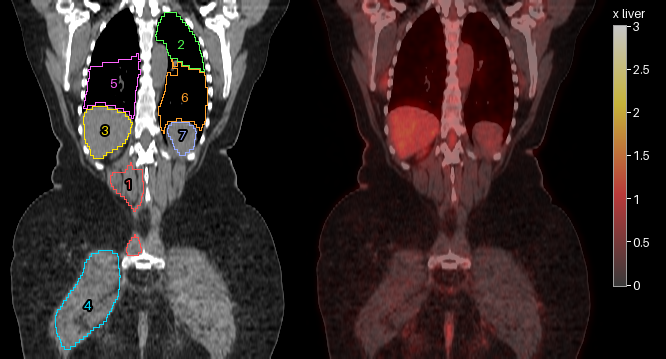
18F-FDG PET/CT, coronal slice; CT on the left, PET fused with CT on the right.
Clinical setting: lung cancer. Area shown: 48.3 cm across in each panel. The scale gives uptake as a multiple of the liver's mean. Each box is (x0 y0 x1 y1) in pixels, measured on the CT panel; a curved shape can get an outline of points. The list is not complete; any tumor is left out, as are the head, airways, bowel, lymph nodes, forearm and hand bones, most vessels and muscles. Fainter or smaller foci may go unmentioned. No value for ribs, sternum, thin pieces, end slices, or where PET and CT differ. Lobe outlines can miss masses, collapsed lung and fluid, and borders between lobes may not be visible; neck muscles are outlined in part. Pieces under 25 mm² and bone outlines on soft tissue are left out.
The plane lies in the back part of the trunk.
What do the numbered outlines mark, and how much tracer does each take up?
1: right paraspinal muscles, about 0.3 x liver
2: upper lobe of the left lung, about 0.3 x liver
3: liver, mean uptake on this slice 1.1 times the whole liver's mean
4: right gluteus maximus, about 0.3 x liver
5: lower lobe of the right lung, about 0.4 x liver
6: lower lobe of the left lung, about 0.3 x liver
7: spleen, about 0.6 x liver
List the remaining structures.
Right kidney: (110 150 118 158)
Upper lobe of the right lung: (90 9 137 65); about 0.3 x liver
Aorta: (152 44 167 86); about 0.7 x liver
Left paraspinal muscles: (149 156 182 224) and (147 231 161 255); about 0.3 x liver
Left gluteus maximus: (165 250 232 355); about 0.2 x liver
Sacrum: (122 250 164 267); about 0.4 x liver
Left clavicle: (200 3 214 15)
Right clavicle: (84 0 98 11)
Left humerus: (223 3 237 21)
Right humerus: (56 0 73 18); about 0.5 x liver
Left scapula: outline 219,12 228,22 228,27 224,31 224,40 228,44 230,62 230,80 227,96 224,96 224,66 219,37 215,30 212,30 211,27 206,27 206,16 208,19 214,19 215,16 219,15 and (224 0 234 5); about 0.4 x liver
Right scapula: outline 73,9 80,9 81,12 88,9 89,18 79,27 76,27 72,34 66,90 66,59 64,53 67,49 68,28 65,19 71,15; about 0.4 x liver
Vertebrae (parts of 14 levels): (126 0 143 8) and (150 0 157 8) and (136 9 141 15) and (152 9 159 15) and (139 19 153 33) and (140 34 152 46) and (141 47 150 55) and (142 56 149 68) and (142 69 150 80) and (139 81 153 93) and (137 94 154 105) and (136 106 155 121) and (136 122 155 136) and (134 140 157 164) and (144 169 147 180) and (145 187 149 199); about 0.7 x liver
Right ribs: (120 0 124 8) and (131 6 134 11) and (100 22 105 30) and (91 41 94 49) and (87 56 89 65) and (83 69 86 74) and (82 81 85 86) and (81 91 83 99) and (78 106 81 115) and (78 125 81 133) and (84 147 87 152) and (96 162 101 168)
Left ribs: (163 6 168 11) and (186 19 192 27) and (154 19 156 24) and (199 37 203 46) and (203 50 206 58) and (206 66 209 71) and (206 75 211 83) and (208 87 212 96) and (208 103 211 111) and (206 119 208 127) and (156 128 159 133) and (200 137 204 143) and (163 150 168 158) and (189 153 194 158)